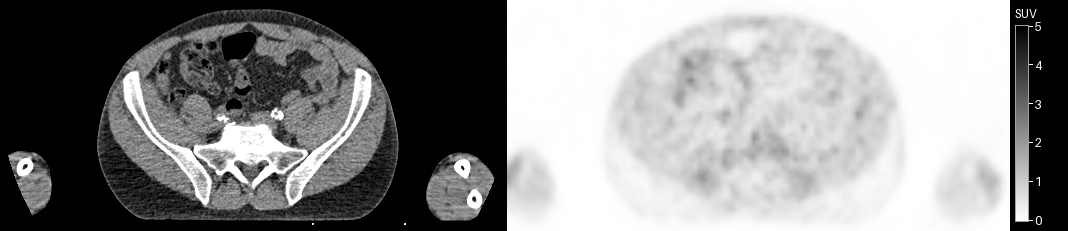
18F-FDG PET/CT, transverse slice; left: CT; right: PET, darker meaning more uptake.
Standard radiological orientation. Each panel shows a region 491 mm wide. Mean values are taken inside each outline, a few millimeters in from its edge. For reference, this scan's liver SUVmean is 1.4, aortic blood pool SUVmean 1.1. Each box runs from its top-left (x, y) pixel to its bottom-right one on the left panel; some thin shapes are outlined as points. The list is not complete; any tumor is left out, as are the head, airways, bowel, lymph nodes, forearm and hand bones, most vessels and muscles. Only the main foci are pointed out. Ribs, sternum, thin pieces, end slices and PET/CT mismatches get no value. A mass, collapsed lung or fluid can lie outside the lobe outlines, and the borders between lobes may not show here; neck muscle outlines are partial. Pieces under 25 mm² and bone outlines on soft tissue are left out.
Pelvis.
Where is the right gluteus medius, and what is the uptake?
Outline (113, 106) (124, 112) (151, 148) (181, 169) (190, 182) (186, 191) (163, 184) (126, 154) (111, 130) (110, 109); mean SUV 0.8.
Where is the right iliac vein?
At (211, 120) to (221, 130).
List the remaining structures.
Sacrum: (194, 125) to (306, 188); mean SUV 1.3
Right paraspinal muscles: (213, 180) to (246, 207); mean SUV 0.7
Right iliac bone: outline (131, 71) (138, 71) (142, 101) (150, 121) (170, 142) (190, 149) (209, 175) (209, 201) (206, 204) (197, 198) (193, 182) (176, 160) (145, 133) (131, 113) (123, 91) (123, 80); mean SUV 1.1
Left iliac artery: (271, 108) to (282, 119)
Left iliac vein: (253, 112) to (278, 131); mean SUV 0.9, below the liver
Left gluteus medius: outline (376, 97) (383, 100) (383, 128) (366, 164) (343, 184) (310, 193) (307, 188) (311, 180) (360, 130); mean SUV 0.9
Left iliopsoas muscle: (285, 80) to (353, 145); mean SUV 0.7
Right iliopsoas muscle: (143, 86) to (212, 144); mean SUV 0.8
Right gluteus minimus: (130, 115) to (138, 127)
Left iliac bone: outline (356, 68) (363, 69) (370, 77) (366, 107) (346, 139) (330, 152) (307, 180) (299, 199) (290, 204) (287, 179) (291, 172) (347, 121) (353, 105); mean SUV 1.1
Right iliac artery: (214, 109) to (224, 119)
Left paraspinal muscles: (254, 180) to (282, 208); mean SUV 0.7